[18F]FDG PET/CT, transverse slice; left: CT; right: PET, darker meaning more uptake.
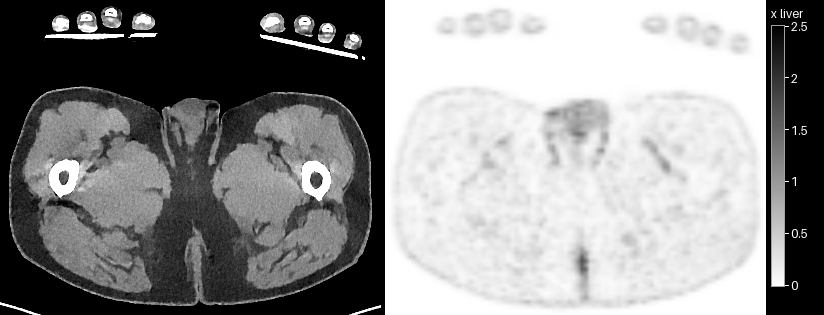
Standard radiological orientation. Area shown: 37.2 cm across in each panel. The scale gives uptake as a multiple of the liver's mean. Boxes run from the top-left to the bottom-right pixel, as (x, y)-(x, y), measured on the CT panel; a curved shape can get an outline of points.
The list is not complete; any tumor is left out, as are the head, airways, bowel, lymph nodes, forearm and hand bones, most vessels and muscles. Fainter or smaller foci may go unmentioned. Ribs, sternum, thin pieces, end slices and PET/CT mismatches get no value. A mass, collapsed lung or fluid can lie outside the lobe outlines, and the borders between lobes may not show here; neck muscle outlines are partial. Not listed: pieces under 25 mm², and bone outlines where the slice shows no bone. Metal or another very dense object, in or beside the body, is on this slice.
Upper thighs.
| Structure | Location | Uptake |
|---|---|---|
| left gluteus maximus | (251, 212)-(343, 284) | mean uptake 0.2 times the liver's |
| right gluteus maximus | (42, 214)-(144, 287) | mean uptake 0.2 times the liver's |
| left femur | (301, 159)-(331, 199) | mean uptake 0.1 times the liver's |
| right femur | (48, 159)-(79, 196) | mean uptake 0.1 times the liver's |